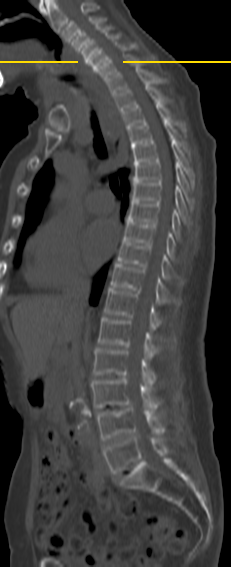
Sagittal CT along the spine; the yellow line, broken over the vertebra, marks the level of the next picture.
The slice is at C6.
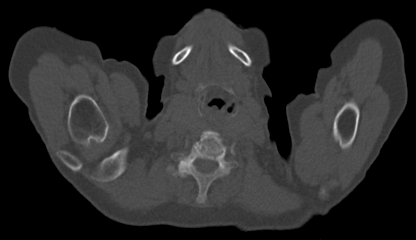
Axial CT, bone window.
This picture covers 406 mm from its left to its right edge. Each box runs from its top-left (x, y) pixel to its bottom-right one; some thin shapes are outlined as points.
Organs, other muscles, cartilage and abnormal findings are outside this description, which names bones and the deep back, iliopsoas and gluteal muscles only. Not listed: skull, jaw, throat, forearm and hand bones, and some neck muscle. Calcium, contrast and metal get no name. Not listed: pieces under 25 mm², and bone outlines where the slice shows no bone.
| Structure | Location |
|---|---|
| part of C5 | (207, 130) to (215, 133) |
| C6 vertebra | (195, 132) to (226, 153) and (230, 144) to (234, 153) |
| part of C7 | outline (193, 146) (212, 157) (225, 152) (224, 161) (234, 160) (238, 164) (209, 183) (203, 202) (196, 200) (199, 193) (196, 178) (189, 173) (181, 174) (179, 161) (172, 157) (173, 152) (189, 155) |
| part of T1 | (167, 166) to (180, 174) |
| right clavicle | (95, 148) to (127, 179) |
| left humerus | (333, 99) to (358, 151) |
| right humerus | (67, 93) to (109, 148) |
| right scapula | (58, 151) to (81, 171) |
| left deep back muscles (part) | (210, 178) to (235, 202) |
| right deep back muscles (part) | (170, 177) to (194, 199) |